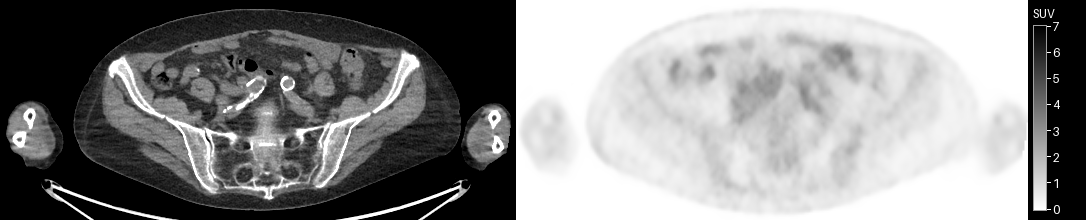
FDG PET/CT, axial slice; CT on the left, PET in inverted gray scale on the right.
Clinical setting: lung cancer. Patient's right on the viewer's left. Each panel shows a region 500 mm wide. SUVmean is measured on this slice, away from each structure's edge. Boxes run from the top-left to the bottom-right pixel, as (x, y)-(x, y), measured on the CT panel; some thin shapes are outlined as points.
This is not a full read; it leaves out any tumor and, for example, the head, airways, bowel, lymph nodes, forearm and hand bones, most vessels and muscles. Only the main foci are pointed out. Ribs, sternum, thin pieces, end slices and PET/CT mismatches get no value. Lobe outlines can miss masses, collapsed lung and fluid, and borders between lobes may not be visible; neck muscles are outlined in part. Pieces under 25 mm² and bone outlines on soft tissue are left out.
Pelvic level.
Anatomy and uptake:
Left iliac artery: (280, 76)-(294, 91)
Right iliac artery: (244, 79)-(262, 96) and (216, 95)-(223, 100)
Left iliac vein: (288, 93)-(314, 115)
Right iliac vein: (216, 97)-(228, 106)
Left gluteus maximus: outline (375, 143) (378, 143) (379, 147) (371, 157) (339, 178) (346, 162); mean SUV 0.6
Right gluteus maximus: outline (143, 145) (154, 147) (175, 159) (198, 185) (189, 184) (167, 167) (143, 155) (138, 149); mean SUV 0.8
Left gluteus medius: outline (414, 78) (420, 80) (423, 88) (418, 114) (398, 129) (373, 138) (350, 156) (345, 156) (354, 131) (394, 105); mean SUV 0.8
Right gluteus medius: outline (107, 89) (114, 90) (136, 112) (174, 133) (184, 145) (186, 158) (181, 159) (153, 141) (129, 135) (112, 125) (103, 110) (103, 93); mean SUV 0.9
Right gluteus minimus: (116, 80)-(128, 101)
Left iliacus muscle: outline (391, 70) (395, 73) (393, 85) (382, 102) (344, 118) (334, 115) (346, 98) (365, 98) (374, 93); mean SUV 0.9
Left psoas muscle: (311, 74)-(333, 96); mean SUV 1.0
Right iliacus muscle: outline (139, 84) (144, 84) (158, 97) (181, 101) (198, 115) (197, 122) (185, 122) (156, 110) (142, 96); mean SUV 0.9
Right psoas muscle: (190, 78)-(214, 101); mean SUV 0.8
Left iliac bone: outline (402, 52) (412, 55) (417, 66) (389, 104) (350, 130) (336, 171) (324, 185) (317, 187) (315, 180) (322, 165) (323, 144) (329, 126) (364, 114) (385, 99) (394, 85); mean SUV 1.5
Right iliac bone: outline (121, 57) (131, 69) (141, 95) (152, 107) (204, 130) (209, 146) (213, 191) (206, 189) (196, 177) (182, 133) (165, 119) (140, 108) (121, 78) (109, 74) (111, 64); mean SUV 1.4
Sacrum: (207, 111)-(326, 198); mean SUV 1.0